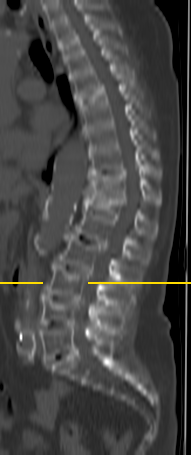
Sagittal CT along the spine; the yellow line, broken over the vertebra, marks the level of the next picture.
Level: L3.
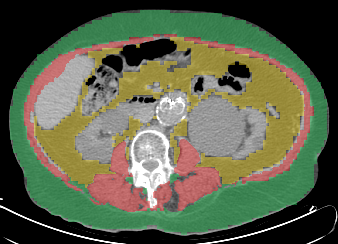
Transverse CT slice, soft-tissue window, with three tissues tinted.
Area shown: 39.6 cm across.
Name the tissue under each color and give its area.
Green: subcutaneous fat, 253 cm²
Yellow: visceral fat, 175 cm²
Red: skeletal muscle, 107 cm²